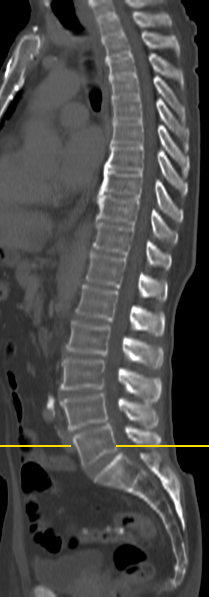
The yellow line on this side view shows where the following axial slice lies.
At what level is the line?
The line runs through the body of L5.
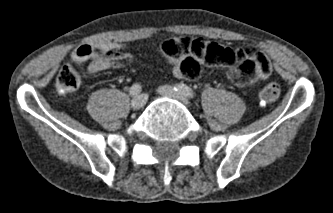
CT, axial slice, soft-tissue window.
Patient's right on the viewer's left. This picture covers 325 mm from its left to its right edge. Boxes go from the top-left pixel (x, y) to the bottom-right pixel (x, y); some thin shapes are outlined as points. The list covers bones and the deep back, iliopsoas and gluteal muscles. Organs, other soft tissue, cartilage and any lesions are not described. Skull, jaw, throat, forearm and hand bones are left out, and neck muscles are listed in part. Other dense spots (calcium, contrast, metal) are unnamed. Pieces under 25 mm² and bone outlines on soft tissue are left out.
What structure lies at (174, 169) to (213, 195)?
Left deep back muscles.
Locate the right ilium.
Outline (23, 83) (33, 86) (40, 105) (67, 128) (102, 137) (103, 153) (114, 167) (111, 185) (93, 173) (79, 146) (21, 108) (17, 91).
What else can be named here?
Right psoas: (88, 90) to (128, 125)
Sacrum: (206, 135) to (226, 157) and (107, 135) to (126, 156) and (133, 146) to (140, 151) and (193, 147) to (198, 153)
Left psoas: (202, 89) to (242, 125)
L5 vertebra: (129, 98) to (198, 140) and (176, 154) to (194, 165) and (138, 154) to (155, 163) and (164, 169) to (171, 182)
Left ilium: outline (301, 77) (306, 77) (314, 86) (312, 102) (253, 145) (241, 161) (238, 176) (221, 188) (216, 174) (226, 157) (229, 138) (268, 128) (287, 107) (295, 83)
Right gluteus medius: outline (28, 116) (33, 116) (76, 147) (84, 155) (87, 166) (81, 168) (54, 154) (29, 125)
Left iliacus: outline (286, 96) (284, 108) (267, 125) (242, 134) (235, 132) (270, 112)
Right iliacus: (48, 107) to (88, 131)
Right deep back muscles: (118, 164) to (161, 195)
Left gluteus medius: outline (302, 112) (307, 112) (307, 117) (285, 151) (264, 168) (246, 171) (245, 161) (252, 150) (288, 119)